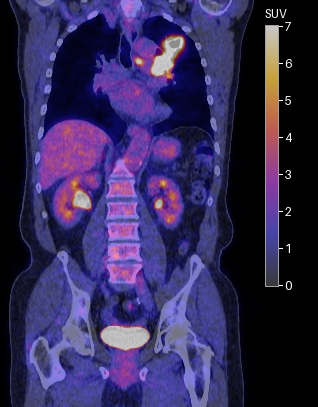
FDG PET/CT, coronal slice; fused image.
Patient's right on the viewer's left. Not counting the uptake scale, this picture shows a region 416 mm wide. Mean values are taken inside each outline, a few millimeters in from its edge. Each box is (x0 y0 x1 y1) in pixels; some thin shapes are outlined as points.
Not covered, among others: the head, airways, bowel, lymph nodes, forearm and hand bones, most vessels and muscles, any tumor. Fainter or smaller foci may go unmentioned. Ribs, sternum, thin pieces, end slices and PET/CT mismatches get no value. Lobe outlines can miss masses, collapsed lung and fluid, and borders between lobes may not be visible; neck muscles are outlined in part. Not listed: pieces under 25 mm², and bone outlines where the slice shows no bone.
The plane lies in the middle of the trunk.
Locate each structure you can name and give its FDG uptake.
[{"structure": "right adrenal gland", "location": "(95 158 100 168)"}, {"structure": "urinary bladder", "location": "(102 330 146 346)", "uptake": "peak over SUV 7, where the scale ends"}, {"structure": "left kidney", "location": "(146 174 182 228)", "uptake": "SUVmean about 3.0"}, {"structure": "right kidney", "location": "(52 173 100 226)", "uptake": "SUVmean about 3.3"}, {"structure": "liver", "location": "(39 120 109 188)", "uptake": "SUVmean about 3.0"}, {"structure": "left lower lobe", "location": "(153 96 212 136)", "uptake": "SUVmean about 0.6"}, {"structure": "right lower lobe", "location": "(43 92 124 142)", "uptake": "SUVmean about 0.7"}, {"structure": "right middle lobe", "location": "(48 81 100 102)", "uptake": "SUVmean about 0.6"}, {"structure": "left upper lobe", "location": "(159 38 205 104) and (143 17 183 44)", "uptake": "SUVmean about 0.8"}, {"structure": "right upper lobe", "location": "(51 15 118 87)", "uptake": "SUVmean about 0.5"}, {"structure": "pancreas", "location": "(176 171 185 177)"}, {"structure": "stomach", "location": "(153 137 180 162)", "uptake": "SUVmean about 2.6"}, {"structure": "myocardium", "location": "(152 103 170 121)", "uptake": "SUVmean about 1.6"}, {"structure": "left atrium", "location": "(110 81 153 117)", "uptake": "SUVmean about 2.2"}, {"structure": "aorta", "location": "(125 131 149 168) and (137 39 155 55)", "uptake": "SUVmean about 2.2"}, {"structure": "left iliac vein", "location": "(134 274 152 310)", "uptake": "SUVmean about 1.9"}, {"structure": "portal and splenic vein", "location": "(172 163 175 170)"}, {"structure": "pulmonary artery", "location": "(96 68 128 85) and (142 60 160 74)", "uptake": "SUVmean about 1.8"}, {"structure": "left gluteus medius", "location": "(197 270 222 338)", "uptake": "SUVmean about 1.0"}, {"structure": "right gluteus medius", "location": "(28 259 62 338)", "uptake": "SUVmean about 0.9"}, {"structure": "left gluteus minimus", "location": "(186 291 205 338)", "uptake": "SUVmean about 0.9"}, {"structure": "right gluteus minimus", "location": "outline 66,289 69,291 70,296 69,314 65,322 53,335 43,337 49,326 56,320 63,293", "uptake": "SUVmean about 1.2"}, {"structure": "left iliopsoas", "location": "outline 140,199 161,240 161,247 163,248 163,282 166,283 169,280 178,266 188,264 189,268 189,275 186,280 163,305 157,303 156,285 145,275 145,255 143,254 142,234 140,232 141,214 138,211", "uptake": "SUVmean about 1.1"}, {"structure": "right psoas", "location": "(84 197 104 271)", "uptake": "SUVmean about 1.2"}, {"structure": "right iliopsoas", "location": "(68 259 91 292)", "uptake": "SUVmean about 1.2"}, {"structure": "left ilium and acetabulum", "location": "outline 192,255 197,255 203,267 197,277 193,279 185,300 184,316 189,323 189,329 186,331 185,329 174,329 167,335 162,335 161,348 163,349 164,347 165,350 155,352 157,326 159,325 162,308 184,286 190,277 190,259", "uptake": "SUVmean about 1.1"}, {"structure": "left inferior pubic (ischiopubic) ramus", "location": "(139 368 146 380)"}, {"structure": "right ilium and acetabulum", "location": "outline 58,251 66,253 69,277 88,296 87,322 93,345 92,355 90,353 77,352 74,346 76,339 72,335 65,333 63,329 70,316 72,293 66,274 63,271 62,263 57,256", "uptake": "SUVmean about 1.0"}, {"structure": "right inferior pubic (ischiopubic) ramus", "location": "(99 368 108 378)"}, {"structure": "left clavicle", "location": "(169 0 175 3)"}, {"structure": "right clavicle", "location": "(81 0 86 1)"}, {"structure": "left femur", "location": "(165 326 211 406)", "uptake": "SUVmean about 0.9"}, {"structure": "right femur", "location": "(29 332 78 389)", "uptake": "SUVmean about 0.9"}, {"structure": "left humerus", "location": "(199 0 230 16)", "uptake": "SUVmean about 0.8"}, {"structure": "right humerus", "location": "(35 0 53 5)"}, {"structure": "vertebrae (parts of 8 levels)", "location": "(121 0 140 5) and (122 6 138 16) and (110 159 130 175) and (106 180 135 196) and (106 201 138 218) and (107 223 138 239) and (108 244 141 260) and (107 264 140 282)", "uptake": "SUVmean about 2.8"}, {"structure": "right ribs", "location": "(87 11 95 20) and (68 26 76 31) and (57 39 61 46) and (49 53 55 59) and (46 69 50 76) and (44 86 50 93) and (40 105 46 115) and (38 128 42 140) and (35 152 38 162) and (37 182 39 192) and (42 212 46 217)"}, {"structure": "left ribs", "location": "(162 15 172 22) and (182 26 189 33) and (195 43 200 50) and (201 60 205 67) and (204 77 210 83) and (208 96 211 104) and (211 118 215 130) and (215 143 217 153) and (215 165 219 175) and (208 197 211 205)"}]
Increased uptake in or close to the left kidney lies at (154 199 162 207), (159 180 165 187) and (169 193 174 198); highest among them: peak over SUV 7, where the scale ends. Increased uptake in or close to the right kidney lies at (65 210 70 217) and (71 180 91 209); brightest of these: peak over SUV 7, where the scale ends.
An area of increased uptake lies in the left lung field, in or next to the left upper lobe, covering (151 36 184 78); peak over SUV 7, where the scale ends. There is a focus of increased uptake in the chest, left of the midline, next to the pulmonary artery (peak over SUV 7, where the scale ends), at (134 58 142 65).